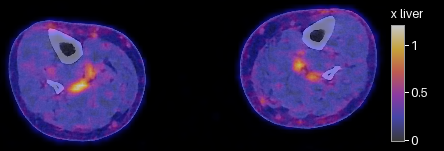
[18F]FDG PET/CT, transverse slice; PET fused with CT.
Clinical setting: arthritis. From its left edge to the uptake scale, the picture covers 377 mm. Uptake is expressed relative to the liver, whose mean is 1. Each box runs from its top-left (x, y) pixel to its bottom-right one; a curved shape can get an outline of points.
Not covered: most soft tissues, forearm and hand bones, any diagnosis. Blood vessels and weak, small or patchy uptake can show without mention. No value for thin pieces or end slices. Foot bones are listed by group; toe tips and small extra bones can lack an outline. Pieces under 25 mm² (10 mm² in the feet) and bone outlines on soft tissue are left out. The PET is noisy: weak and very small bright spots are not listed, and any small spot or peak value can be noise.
The slice passes through the lower legs.
Left fibula: (324, 67) to (339, 80). Right fibula: (47, 79) to (63, 93). Left tibia (302, 16) to (335, 50): mean uptake 0.1 times the liver's. Right tibia (49, 28) to (83, 64): mean uptake 0.1 times the liver's.